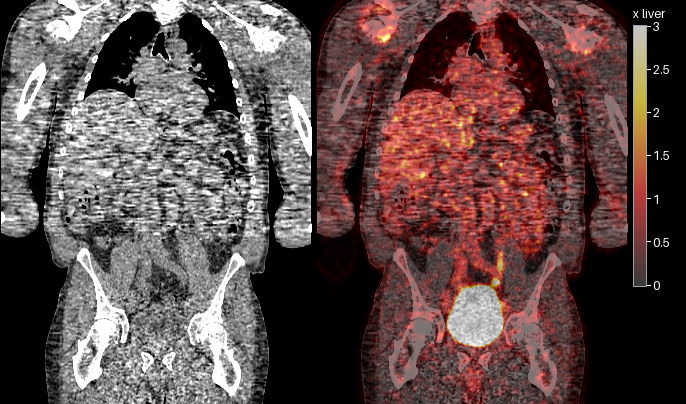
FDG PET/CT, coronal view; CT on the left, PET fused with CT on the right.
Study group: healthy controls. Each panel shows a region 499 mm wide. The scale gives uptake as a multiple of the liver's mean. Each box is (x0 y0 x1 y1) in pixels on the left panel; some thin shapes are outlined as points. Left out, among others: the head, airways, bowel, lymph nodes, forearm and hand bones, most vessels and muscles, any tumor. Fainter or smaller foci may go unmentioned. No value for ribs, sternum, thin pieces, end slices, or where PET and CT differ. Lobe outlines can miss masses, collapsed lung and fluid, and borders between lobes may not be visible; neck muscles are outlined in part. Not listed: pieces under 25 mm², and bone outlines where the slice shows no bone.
The plane lies in the middle of the trunk.
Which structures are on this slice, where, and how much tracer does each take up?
| Structure | Location | Uptake |
|---|---|---|
| urinary bladder | (132 309 184 339) | peak over 3 x liver, where the scale ends |
| liver | (63 91 157 198) | mean uptake on this slice 1.0 times the whole liver's mean |
| left lower lobe | (221 110 238 116) | - |
| right lower lobe | (84 94 89 99) and (127 95 132 99) | - |
| right middle lobe | (85 69 134 94) | mean uptake 0.3 times the liver's |
| left upper lobe | (179 16 235 112) | mean uptake 0.3 times the liver's |
| right upper lobe | (94 15 158 69) | mean uptake 0.2 times the liver's |
| pancreas | (174 146 197 161) and (129 177 142 195) | mean uptake 0.8 times the liver's |
| stomach | (171 124 219 148) | mean uptake 0.9 times the liver's |
| myocardium | outline 191,85 198,86 206,95 203,110 196,118 189,120 173,118 173,111 185,113 197,103 197,95 188,90 | mean uptake 1.0 times the liver's |
| left atrium | (144 72 187 110) | mean uptake 0.9 times the liver's |
| right atrium | (139 92 156 112) | mean uptake 0.9 times the liver's |
| left ventricle | (174 91 196 112) | mean uptake 0.8 times the liver's |
| aorta | (165 189 178 226) and (169 40 186 55) | mean uptake 0.9 times the liver's |
| left iliac artery | (167 261 184 284) and (185 296 190 301) | mean uptake 0.7 times the liver's |
| right iliac artery | (135 256 149 286) and (127 290 134 298) | - |
| left iliac vein | (151 250 168 268) and (183 300 192 314) | mean uptake 1.1 times the liver's |
| right iliac vein | (127 297 135 312) | mean uptake 0.9 times the liver's |
| right common iliac vein | (141 243 150 257) | - |
| inferior vena cava | (142 196 158 233) and (143 110 158 129) and (141 168 144 172) | mean uptake 1.1 times the liver's |
| portal and splenic vein | (175 158 181 164) and (126 151 134 159) | - |
| pulmonary artery | (139 59 163 72) and (173 56 189 68) | mean uptake 0.9 times the liver's |
| left gluteus medius | (232 268 252 333) | mean uptake 0.3 times the liver's |
| right gluteus medius | (62 269 83 334) | mean uptake 0.2 times the liver's |
| left gluteus minimus | (224 281 236 334) | mean uptake 0.3 times the liver's |
| right gluteus minimus | (83 269 95 321) | mean uptake 0.3 times the liver's |
| left iliopsoas | (180 234 229 309) | mean uptake 0.3 times the liver's outside the focus |
| right iliopsoas | (92 239 139 308) | mean uptake 0.2 times the liver's |
| left ilium and acetabulum | outline 236,252 243,259 243,264 238,266 225,284 219,313 221,322 209,322 201,329 201,333 198,332 198,342 191,343 188,339 188,325 192,316 209,308 214,294 223,282 230,258 | mean uptake 0.5 times the liver's |
| left pubic bone | (162 353 174 371) | mean uptake 0.8 times the liver's |
| right ilium and acetabulum | outline 82,247 87,249 89,253 93,273 107,301 116,309 123,310 123,314 126,316 128,336 125,342 121,342 122,332 116,325 115,327 111,322 98,322 94,318 96,317 97,309 96,288 92,277 82,263 77,261 77,253 | mean uptake 0.5 times the liver's |
| right pubic bone | (141 353 152 371) | - |
| left femur | (200 323 240 396) | mean uptake 0.3 times the liver's |
| right femur | (73 321 118 388) | mean uptake 0.3 times the liver's |
| left humerus | (288 92 310 154) and (264 29 284 52) | mean uptake 0.3 times the liver's |
| right humerus | (16 63 45 120) and (47 18 68 40) | mean uptake 0.4 times the liver's |
| left scapula | outline 214,1 231,15 246,20 258,28 267,25 268,30 263,40 263,50 260,52 256,49 250,41 245,26 217,8 213,3 and (260 4 279 17) | mean uptake 0.6 times the liver's |
| right scapula | outline 58,0 73,0 80,9 86,9 103,0 107,0 82,18 78,31 72,39 67,41 69,26 62,18 66,9 | mean uptake 0.8 times the liver's outside the focus |
| vertebrae (parts of three levels) | (158 0 189 5) and (155 6 174 18) and (157 18 170 24) | mean uptake 0.4 times the liver's |
| right ribs | (151 3 155 9) and (119 12 131 21) and (101 34 107 40) and (92 56 96 62) and (85 73 90 81) and (79 92 83 99) and (72 107 76 113) and (65 123 70 132) and (60 146 64 154) and (59 168 62 175) and (59 192 62 198) | - |
| left ribs | (177 7 182 14) and (202 20 212 30) and (219 41 226 49) and (228 61 231 68) and (232 79 237 87) and (236 98 241 104) and (240 113 245 122) and (244 133 249 144) and (249 155 253 163) and (251 176 254 182) and (247 201 253 211) | - |
On PET there is increased uptake at (130 278 186 346), in or next to the urinary bladder (peak over 3 x liver, where the scale ends). The bladder's area of uptake on PET is larger than its outline on the CT.
A focus of increased uptake lies at the edge of the right scapula, at (61 35 73 43); peak uptake 2.7 times the liver's mean. There is a focus of increased uptake at the edge of the left iliopsoas (peak uptake 2.6 times the liver's mean), at (182 261 185 270). Focal uptake at the level of the lower neck, 17 cm right of the midline, next to the right scapula, at (58 6 64 12): peak uptake 1.6 times the liver's mean.